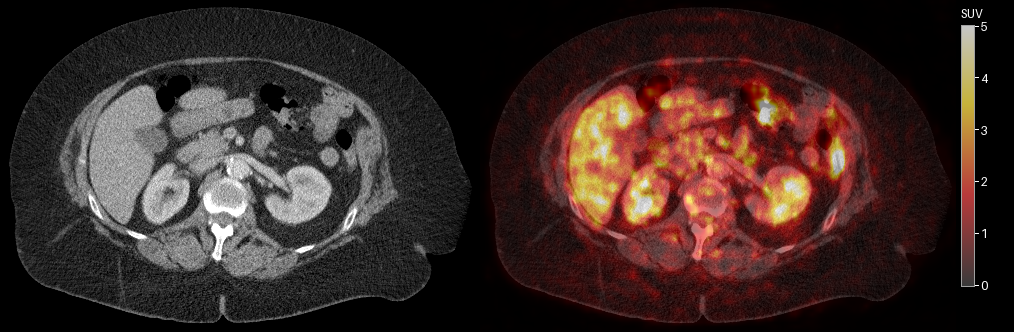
PET/CT with FDG, axial slice; left: CT; right: fused PET/CT.
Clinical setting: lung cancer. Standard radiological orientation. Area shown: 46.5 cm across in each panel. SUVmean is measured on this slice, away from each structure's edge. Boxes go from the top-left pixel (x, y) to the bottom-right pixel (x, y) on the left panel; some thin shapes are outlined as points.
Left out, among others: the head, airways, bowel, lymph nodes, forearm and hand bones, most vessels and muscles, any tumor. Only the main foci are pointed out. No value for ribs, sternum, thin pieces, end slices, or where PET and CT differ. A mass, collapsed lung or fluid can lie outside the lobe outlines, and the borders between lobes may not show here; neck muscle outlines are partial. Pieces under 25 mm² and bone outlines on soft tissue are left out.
Abdomen.
The gallbladder is at (135, 127) to (166, 152), SUVmean about 1.6, below the liver. Left kidney (265, 165) to (331, 223): SUVmean about 3.1, similar to the liver. Right kidney (142, 164) to (189, 223): SUVmean about 3.5, similar to the liver. The liver is at (88, 85) to (161, 223) and (181, 88) to (224, 109), SUVmean about 3.1. The pancreas is at (193, 130) to (227, 156), SUVmean about 2.4, below the liver. Stomach (179, 99) to (254, 129): SUVmean about 2.2, below the liver. Aorta (227, 157) to (249, 178): SUVmean about 2.2, below the liver. Inferior vena cava at (192, 157) to (217, 170). The left deep back muscles are at (225, 234) to (287, 275), SUVmean about 0.9. The right deep back muscles are at (144, 231) to (212, 266), SUVmean about 1.0. Left psoas: (245, 207) to (254, 221). Right psoas at (195, 202) to (203, 216). The vertebrae (parts of two levels) are at (233, 182) to (241, 187) and (204, 196) to (243, 215) and (212, 225) to (232, 258). The right ribs are at (88, 193) to (101, 216) and (127, 230) to (144, 238). Left ribs at (344, 208) to (357, 227) and (296, 245) to (314, 252).
On PET there is increased uptake at (296, 206) to (303, 214) and (306, 182) to (316, 190), in or next to the left kidney (brightest of these: peak over SUV 5, where the scale ends). On PET there is increased uptake at (155, 198) to (170, 212) and (161, 180) to (166, 186), in or next to the right kidney (brightest of these: peak over SUV 5, where the scale ends).
Further areas of uptake in the abdomen or pelvis: (280, 101) to (292, 121) and (353, 151) to (363, 172); highest among them: peak over SUV 5, where the scale ends.